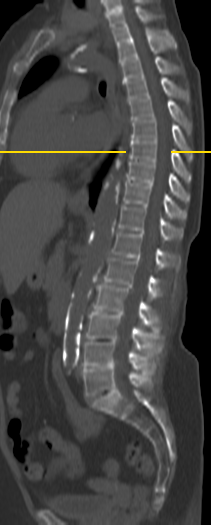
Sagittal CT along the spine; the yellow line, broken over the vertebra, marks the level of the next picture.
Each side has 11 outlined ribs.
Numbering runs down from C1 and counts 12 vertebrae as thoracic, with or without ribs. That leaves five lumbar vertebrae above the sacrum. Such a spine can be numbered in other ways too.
The slice is at T8.
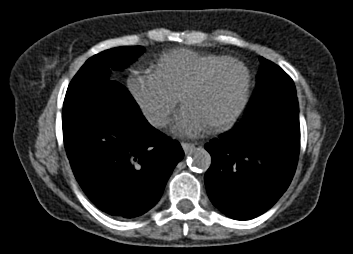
Transverse CT slice, soft-tissue window.
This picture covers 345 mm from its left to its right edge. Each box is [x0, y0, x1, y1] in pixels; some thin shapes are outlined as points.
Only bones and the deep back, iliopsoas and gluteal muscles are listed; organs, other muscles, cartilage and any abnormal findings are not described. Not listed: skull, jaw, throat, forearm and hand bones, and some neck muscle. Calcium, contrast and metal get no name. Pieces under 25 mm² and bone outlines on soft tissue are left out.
Part of T7 at [183, 223, 186, 234]. T8 vertebra at [157, 173, 213, 225]. The left 6th rib is at [280, 61, 297, 80]. Left 7th rib at [300, 116, 306, 151]. Left 8th rib at outline 271,210 273,212 262,222 249,228 223,225 215,221 206,211 212,211 234,221 251,221. Right 6th rib at [58, 81, 66, 108]. Right 7th rib at [57, 113, 62, 146]. Right 8th rib at outline 78,195 82,196 93,209 114,221 146,223 134,228 112,228 98,220 83,205 and [153, 213, 159, 220]. Sternum at [162, 31, 183, 41]. The left deep back muscles are at [190, 221, 223, 235]. Right deep back muscles: [146, 221, 180, 237].